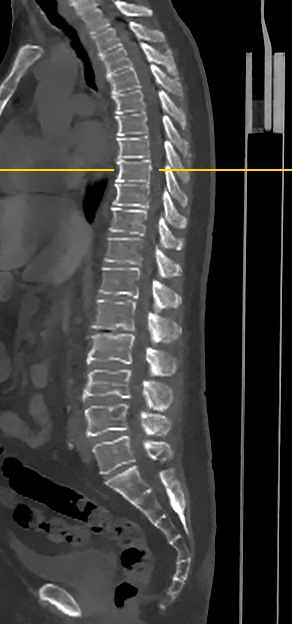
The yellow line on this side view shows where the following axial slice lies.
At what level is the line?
The line crosses the T8 vertebral body.
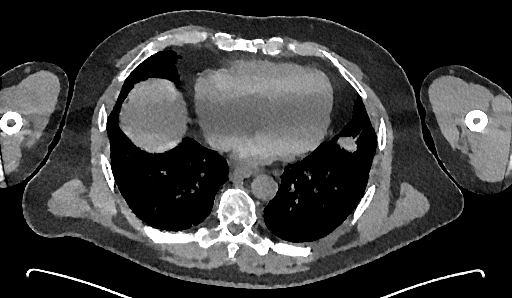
Transverse CT slice, soft-tissue window.
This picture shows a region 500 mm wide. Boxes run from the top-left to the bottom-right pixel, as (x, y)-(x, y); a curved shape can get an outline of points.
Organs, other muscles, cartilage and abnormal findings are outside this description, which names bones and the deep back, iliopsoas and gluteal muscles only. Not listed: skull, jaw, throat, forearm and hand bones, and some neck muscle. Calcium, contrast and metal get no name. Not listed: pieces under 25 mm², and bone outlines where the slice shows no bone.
Labeled structures:
- Part of T7: (229, 245)-(237, 258)
- T8 vertebra: (199, 190)-(268, 254)
- Left 5th rib: (325, 53)-(365, 98)
- Left 6th rib: (378, 119)-(385, 150)
- Left 7th rib: (352, 187)-(374, 224)
- Left 8th rib: (263, 238)-(311, 255)
- Right 5th rib: outline (159, 37) (163, 39) (154, 45) (153, 50) (156, 52) (144, 58) (125, 78) (118, 79) (127, 65) (149, 43)
- Right 6th rib: (98, 107)-(105, 130)
- Right 7th rib: (101, 156)-(114, 192)
- Right 8th rib: (140, 226)-(206, 243)
- Sternum: (234, 39)-(257, 51)
- Left humerus: (467, 109)-(489, 131)
- Right humerus: (0, 110)-(20, 134)
- Left deep back muscles: (237, 247)-(285, 270)
- Right deep back muscles: (178, 244)-(225, 264)